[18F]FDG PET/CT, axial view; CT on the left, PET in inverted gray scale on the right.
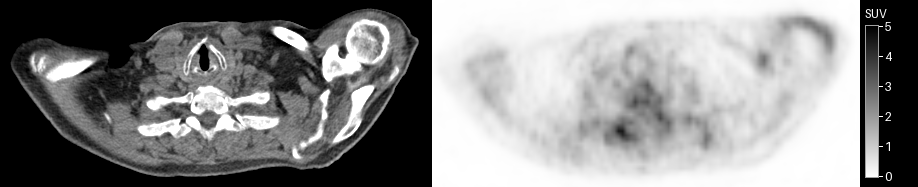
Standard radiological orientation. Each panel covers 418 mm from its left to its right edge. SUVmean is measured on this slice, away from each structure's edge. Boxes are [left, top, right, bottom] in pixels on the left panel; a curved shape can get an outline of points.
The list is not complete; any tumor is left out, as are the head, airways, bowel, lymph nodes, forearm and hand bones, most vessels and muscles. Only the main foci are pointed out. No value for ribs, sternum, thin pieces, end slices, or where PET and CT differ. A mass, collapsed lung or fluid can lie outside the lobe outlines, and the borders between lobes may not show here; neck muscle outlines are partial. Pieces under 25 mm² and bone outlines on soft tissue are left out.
Lower neck and top of the chest.
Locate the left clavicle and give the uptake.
At [274, 28, 309, 51]; SUVmean 0.8.
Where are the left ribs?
At [229, 93, 267, 105] and [236, 115, 277, 129].
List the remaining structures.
Left deep back muscles: [215, 132, 246, 157]; SUVmean 1.5
Left scapula: [322, 45, 360, 80] and outline 374,83 376,85 365,102 357,127 349,135 335,140 349,120 352,94 and outline 324,93 327,93 325,132 322,138 319,136 317,140 303,146 294,157 290,152 292,145 305,141 317,131 320,97 and [383, 67, 397, 80]; SUVmean 1.4
Right clavicle: [47, 60, 90, 79] and [38, 60, 45, 70]
Right ribs: [147, 94, 190, 109] and [138, 119, 178, 135]
Vertebrae (parts of three levels): [198, 86, 221, 94] and [192, 95, 227, 112] and [218, 115, 243, 131] and [172, 116, 198, 137] and [193, 124, 211, 137] and [213, 124, 224, 131]; SUVmean 2.9
Right deep back muscles: [175, 133, 203, 158]; SUVmean 1.4 away from the focus
Left thyroid lobe: [228, 55, 234, 68]
Left humerus: [346, 19, 388, 63]; SUVmean 0.9
Focal uptake at the edge of the right deep back muscles, at [183, 123, 204, 141]: peak SUV 4.5 in this picture. There is a focus of increased uptake in the lower neck, left of the midline, next to the spine and a left rib (peak SUV 3.5 in this picture), at [222, 107, 236, 120]. There is a focus of increased uptake in the lower neck, near the midline, next to the spine (peak SUV 3.3 in this picture), at [210, 82, 220, 89]. Focal uptake in the lower neck, left of the midline, next to the spine and a left rib, at [225, 98, 228, 104]: peak SUV 2.9 in this picture. At the edge of a vertebra, degenerative change or muscle can take up FDG; infection, inflammation or a tumor can look the same.